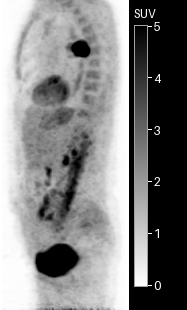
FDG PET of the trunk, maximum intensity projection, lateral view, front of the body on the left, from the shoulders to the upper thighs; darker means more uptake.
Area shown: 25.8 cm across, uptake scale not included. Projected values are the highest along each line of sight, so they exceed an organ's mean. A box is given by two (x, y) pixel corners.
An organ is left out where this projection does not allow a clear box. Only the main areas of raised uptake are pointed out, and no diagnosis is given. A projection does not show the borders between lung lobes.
Organs that stand out:
- Heart: (27, 66)-(82, 111); peak above SUV 5, the top of the scale
- Urinary bladder: (34, 242)-(80, 283); peak above SUV 5, the top of the scale
- Kidney region: (61, 122)-(96, 183); peak above SUV 5, the top of the scale
Focal uptake at the level of the chest, at (65, 38)-(90, 58): peak above SUV 5, the top of the scale. Increased uptake at the levels from the abdomen down to the pelvis covers (60, 177)-(77, 213) (peak above SUV 5, the top of the scale).
Further areas of uptake project over the abdomen or pelvis at (39, 206)-(48, 217), (62, 155)-(69, 166), (45, 213)-(53, 220), (46, 167)-(52, 177) and (43, 197)-(49, 205); brightest of these: peak above SUV 5, the top of the scale.